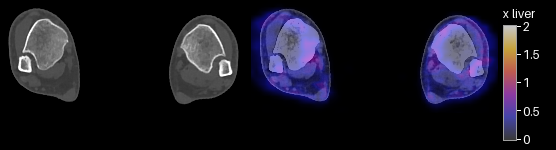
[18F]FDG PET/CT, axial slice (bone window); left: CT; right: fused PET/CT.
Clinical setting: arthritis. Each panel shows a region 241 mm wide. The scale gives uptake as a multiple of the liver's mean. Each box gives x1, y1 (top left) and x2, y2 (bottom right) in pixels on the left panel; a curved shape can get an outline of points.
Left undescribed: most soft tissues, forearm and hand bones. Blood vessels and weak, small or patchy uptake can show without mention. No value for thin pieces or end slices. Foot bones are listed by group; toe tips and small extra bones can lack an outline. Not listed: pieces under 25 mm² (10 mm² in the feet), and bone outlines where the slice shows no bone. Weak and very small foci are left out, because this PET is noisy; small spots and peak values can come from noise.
Lower legs.
[{"structure": "left fibula", "location": "x1=218 y1=57 x2=233 y2=76"}, {"structure": "right fibula", "location": "x1=17 y1=53 x2=32 y2=72"}, {"structure": "left tibia", "location": "x1=180 y1=24 x2=225 y2=73", "uptake": "mean uptake 0.2 times the liver's"}, {"structure": "right tibia", "location": "x1=23 y1=18 x2=67 y2=69", "uptake": "mean uptake 0.3 times the liver's"}]